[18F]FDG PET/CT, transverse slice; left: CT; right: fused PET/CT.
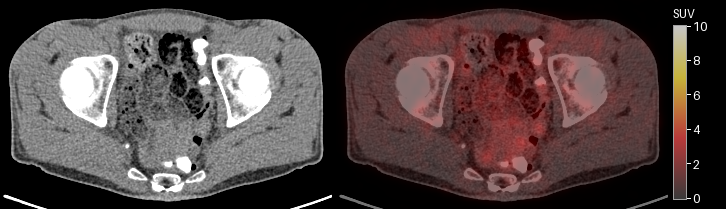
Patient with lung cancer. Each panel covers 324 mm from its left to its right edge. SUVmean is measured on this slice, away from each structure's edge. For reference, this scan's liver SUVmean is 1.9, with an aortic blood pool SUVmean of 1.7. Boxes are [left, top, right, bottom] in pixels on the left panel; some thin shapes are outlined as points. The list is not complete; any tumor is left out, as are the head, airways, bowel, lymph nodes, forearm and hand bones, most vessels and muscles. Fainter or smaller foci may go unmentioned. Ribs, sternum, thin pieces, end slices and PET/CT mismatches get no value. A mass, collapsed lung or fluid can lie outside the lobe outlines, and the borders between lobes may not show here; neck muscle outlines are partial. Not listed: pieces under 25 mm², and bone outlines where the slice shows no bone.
Pelvic level.
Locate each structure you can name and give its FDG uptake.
Structures:
- Left external iliac or femoral artery: [223, 30, 233, 40]
- Right external iliac or femoral artery: [94, 28, 104, 37]
- Left external iliac or femoral vein: [212, 39, 221, 50]
- Right external iliac or femoral vein: [106, 33, 117, 47]
- Left gluteus maximus: [211, 119, 314, 180]; SUVmean 0.7
- Right gluteus maximus: [21, 121, 127, 183]; SUVmean 0.6
- Left gluteus medius: [274, 68, 314, 127]; SUVmean 0.8
- Right gluteus medius: [14, 67, 48, 126]; SUVmean 0.8
- Left gluteus minimus: outline 288,54 293,56 296,64 296,84 290,101 278,115 260,118 282,89; SUVmean 1.0
- Right gluteus minimus: [38, 78, 71, 117]; SUVmean 0.9
- Left iliopsoas: [225, 27, 273, 53]; SUVmean 1.3
- Right iliopsoas: [55, 25, 102, 53]; SUVmean 1.3
- Left ilium and acetabulum: [212, 53, 271, 126]; SUVmean 1.4
- Right ilium and acetabulum: [63, 53, 117, 126]; SUVmean 1.2
- Sacrum: [150, 173, 183, 191] and [127, 169, 146, 180] and [186, 172, 205, 181]; SUVmean 1.1
- Left femur: [237, 63, 272, 97]
- Right femur: [58, 63, 95, 100]; SUVmean 0.6